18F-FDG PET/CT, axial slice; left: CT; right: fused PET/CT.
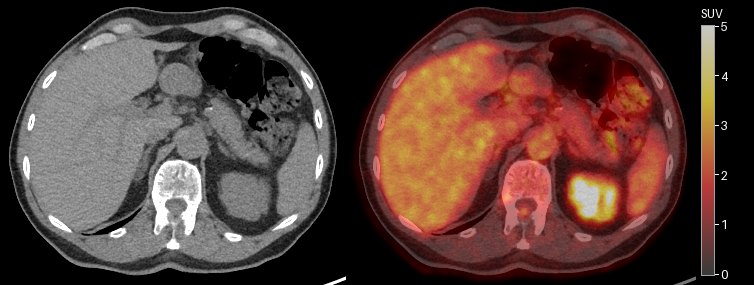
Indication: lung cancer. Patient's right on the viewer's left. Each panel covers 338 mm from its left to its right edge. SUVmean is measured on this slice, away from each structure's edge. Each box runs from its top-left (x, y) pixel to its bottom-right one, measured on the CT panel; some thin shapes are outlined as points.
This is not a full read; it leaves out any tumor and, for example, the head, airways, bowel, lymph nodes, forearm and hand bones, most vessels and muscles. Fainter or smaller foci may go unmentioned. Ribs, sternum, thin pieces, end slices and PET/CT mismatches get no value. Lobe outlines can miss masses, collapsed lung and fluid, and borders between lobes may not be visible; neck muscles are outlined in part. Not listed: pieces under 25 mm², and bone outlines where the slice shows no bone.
Abdominal level.
Structures:
- Left adrenal gland: (217, 142) to (233, 156)
- Right adrenal gland: (136, 143) to (153, 179)
- Left kidney: (219, 172) to (269, 221); above SUV 5, the top of the scale
- Liver: (31, 39) to (182, 228); SUVmean 2.5
- Right lower lobe: (100, 219) to (127, 232)
- Pancreas: (207, 99) to (269, 164); SUVmean 1.6, below the liver
- Spleen: (277, 123) to (316, 215); SUVmean 2.1, below the liver
- Stomach: (168, 63) to (201, 93); SUVmean 1.4, below the liver
- Aorta: (176, 128) to (207, 158); SUVmean 2.3, similar to the liver
- Inferior vena cava: (145, 125) to (167, 142); SUVmean 2.0, below the liver
- Portal and splenic vein: (150, 102) to (172, 115) and (128, 105) to (144, 111)
- Left deep back muscles: (182, 223) to (248, 259); SUVmean 0.7
- Right deep back muscles: (88, 222) to (165, 258); SUVmean 0.7
- Vertebrae (parts of two levels): (152, 161) to (200, 233) and (161, 219) to (168, 226) and (167, 238) to (178, 248); SUVmean 1.8
- Right ribs: (43, 72) to (55, 88) and (28, 115) to (33, 129) and (23, 157) to (28, 178) and (50, 216) to (70, 231) and (110, 229) to (124, 236)
- Left ribs: (302, 72) to (312, 88) and (316, 112) to (321, 127) and (316, 156) to (322, 177) and (275, 216) to (295, 229) and (225, 233) to (240, 240)
Increased uptake in or close to the left kidney lies at (224, 179) to (249, 216) and (255, 189) to (263, 206); brightest of these: peak above SUV 5, the top of the scale.